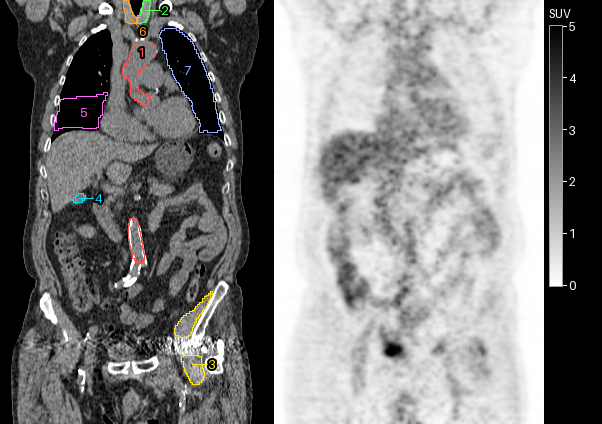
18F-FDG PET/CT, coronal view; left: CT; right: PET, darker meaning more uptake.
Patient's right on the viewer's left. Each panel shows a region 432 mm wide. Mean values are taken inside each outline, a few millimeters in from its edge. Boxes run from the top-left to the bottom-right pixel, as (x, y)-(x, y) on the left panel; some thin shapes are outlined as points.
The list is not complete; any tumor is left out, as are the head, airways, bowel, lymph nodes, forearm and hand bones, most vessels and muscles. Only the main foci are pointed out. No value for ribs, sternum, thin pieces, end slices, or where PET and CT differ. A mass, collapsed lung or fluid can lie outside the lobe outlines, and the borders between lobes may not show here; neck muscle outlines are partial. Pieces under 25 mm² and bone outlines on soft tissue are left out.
The plane lies in the middle of the trunk.
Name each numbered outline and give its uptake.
1: aorta, SUVmean 2.2
2: left thyroid lobe, SUVmean 1.7
3: left iliopsoas, SUVmean 1.0
4: gallbladder, SUVmean 1.3
5: right middle lobe, SUVmean 0.5
6: right thyroid lobe, SUVmean 1.8
7: left upper lobe, SUVmean 0.6
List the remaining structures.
Urinary bladder: (108, 343)-(135, 361); peak above SUV 5, the top of the scale
Right kidney: (76, 227)-(95, 235)
Liver: (45, 129)-(156, 211); SUVmean 2.6
Left lower lobe: (216, 131)-(223, 138)
Right lower lobe: (52, 128)-(81, 140)
Right upper lobe: (60, 30)-(111, 98); SUVmean 0.6
Pancreas: (148, 178)-(173, 196); SUVmean 2.0
Stomach: (155, 141)-(192, 177); SUVmean 1.0
Myocardium: outline (170, 96) (182, 96) (187, 99) (194, 114) (194, 127) (192, 130) (176, 138) (159, 136) (153, 130) (155, 128) (161, 131) (176, 131) (184, 127) (187, 120) (183, 107) (179, 102) (166, 102) (166, 99); SUVmean 1.6
Left atrium: (145, 103)-(163, 125)
Right atrium: (103, 99)-(140, 138); SUVmean 2.2
Left ventricle: (155, 103)-(186, 130); SUVmean 2.2
Left external iliac or femoral artery: (166, 336)-(171, 342)
Left common iliac artery: (142, 263)-(146, 265)
Right iliac artery: (114, 263)-(140, 288); SUVmean 1.6
Right external iliac artery: (85, 326)-(96, 342)
Right femoral artery: (77, 368)-(84, 384)
Left external iliac or femoral vein: (164, 343)-(171, 355)
Right external iliac or femoral vein: (84, 338)-(96, 378); SUVmean 1.6
Inferior vena cava: (115, 225)-(119, 232) and (117, 139)-(121, 142)
Portal and splenic vein: (101, 184)-(123, 194) and (95, 169)-(102, 179) and (148, 188)-(151, 192); SUVmean 1.9
Pulmonary artery: (139, 64)-(163, 87); SUVmean 2.3
Left gluteus medius: (228, 326)-(231, 331)
Left gluteus minimus: (211, 302)-(225, 331); SUVmean 0.9
Right iliopsoas: (56, 310)-(83, 374); SUVmean 0.8
Left hip bone: outline (221, 280) (227, 283) (227, 290) (210, 313) (201, 340) (198, 341) (198, 346) (195, 346) (193, 350) (192, 348) (180, 350) (181, 341) (190, 339) (199, 317) (202, 316) (211, 296) (214, 294) (218, 281); SUVmean 1.0
Left pubic bone: (132, 356)-(157, 374); SUVmean 1.0
Right ilium: (40, 293)-(55, 322); SUVmean 0.8
Right pubic bone: (108, 362)-(129, 374); SUVmean 1.1
Left clavicle: (159, 0)-(171, 12); SUVmean 0.7
Right clavicle: (99, 2)-(111, 14); SUVmean 0.8
Right ribs: (91, 24)-(105, 33) and (79, 36)-(86, 44) and (67, 56)-(72, 65) and (59, 77)-(64, 85) and (54, 96)-(58, 106) and (51, 114)-(55, 125) and (44, 137)-(50, 151) and (40, 165)-(45, 175)
Left ribs: (169, 23)-(182, 29) and (188, 34)-(194, 40) and (200, 53)-(206, 61) and (208, 71)-(213, 82) and (214, 94)-(219, 102) and (219, 111)-(224, 123) and (224, 133)-(229, 145) and (227, 159)-(231, 170) and (222, 182)-(229, 192)
On PET there is increased uptake at (111, 343)-(127, 355), in or next to the urinary bladder (peak above SUV 5, the top of the scale).
Further areas of uptake in the abdomen or pelvis: (73, 296)-(77, 299); peak SUV 4.3 in this picture.